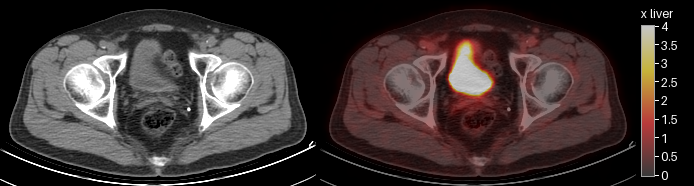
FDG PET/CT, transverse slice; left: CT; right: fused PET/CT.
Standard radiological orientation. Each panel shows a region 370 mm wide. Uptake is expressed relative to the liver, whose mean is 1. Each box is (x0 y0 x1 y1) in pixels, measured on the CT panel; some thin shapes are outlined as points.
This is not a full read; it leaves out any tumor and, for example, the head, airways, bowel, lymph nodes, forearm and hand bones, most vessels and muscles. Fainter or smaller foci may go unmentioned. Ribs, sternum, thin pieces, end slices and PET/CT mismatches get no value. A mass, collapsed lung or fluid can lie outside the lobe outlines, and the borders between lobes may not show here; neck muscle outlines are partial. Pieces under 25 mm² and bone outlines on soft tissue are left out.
Pelvis.
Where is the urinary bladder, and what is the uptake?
At (130 40 175 92); peak above 4 times the liver's mean, the top of the scale.
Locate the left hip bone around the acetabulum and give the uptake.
Outline 190,53 213,55 220,59 219,69 207,75 206,83 222,98 238,105 202,130 203,98 200,79 192,68; mean uptake 0.3 times the liver's.
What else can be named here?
Right external iliac or femoral artery: (100 41 106 47)
Right external iliac or femoral vein: (107 43 115 53)
Left femoral artery: (206 37 216 46)
Coccyx or lowest sacrum: (151 157 166 165)
Left gluteus maximus: outline 283,108 288,113 288,121 279,132 243,146 213,152 193,161 184,162 180,158 186,148 207,134; mean uptake 0.3 times the liver's
Left gluteus medius: (263 70 281 111)
Right femur: (64 64 104 104); mean uptake 0.2 times the liver's
Right gluteus minimus: (47 83 69 110)
Right iliopsoas: (67 40 98 56); mean uptake 0.4 times the liver's
Right hip bone around the acetabulum: (77 54 126 127); mean uptake 0.3 times the liver's
Left gluteus minimus: (252 63 268 104)
Left iliopsoas: (214 39 245 57); mean uptake 0.3 times the liver's
Right gluteus medius: (30 70 52 114); mean uptake 0.4 times the liver's
Left external iliac or femoral vein: (198 42 206 51)
Left femur: (211 62 253 104); mean uptake 0.1 times the liver's
Right gluteus maximus: (27 111 138 164); mean uptake 0.3 times the liver's